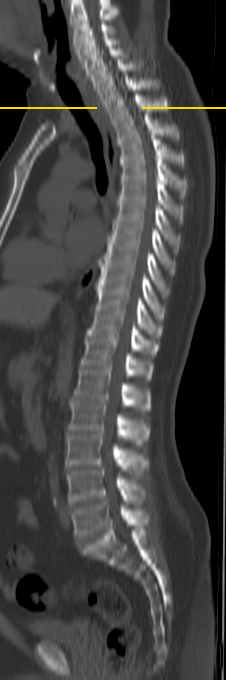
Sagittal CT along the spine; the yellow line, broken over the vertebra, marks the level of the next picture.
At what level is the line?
The line runs through the body of T1.
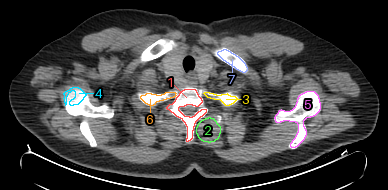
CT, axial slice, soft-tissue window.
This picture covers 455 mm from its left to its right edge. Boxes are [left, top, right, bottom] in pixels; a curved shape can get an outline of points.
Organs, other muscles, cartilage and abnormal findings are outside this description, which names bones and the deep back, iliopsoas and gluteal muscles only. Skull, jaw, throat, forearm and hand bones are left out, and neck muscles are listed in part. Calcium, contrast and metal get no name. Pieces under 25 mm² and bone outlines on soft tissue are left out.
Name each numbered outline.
1: T1 vertebra
2: left deep back muscles
3: left 1st rib
4: right humerus
5: left scapula
6: right 1st rib
7: left clavicle
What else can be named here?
Part of T2: [216, 116, 220, 121]
Right clavicle: [140, 40, 172, 62]
Right scapula: outline 72,91 74,96 68,101 70,106 78,105 87,96 93,105 106,104 112,110 110,117 99,116 88,121 95,145 91,145 81,132 82,118 69,113 66,108 67,97
Right deep back muscles: [159, 116, 184, 141]